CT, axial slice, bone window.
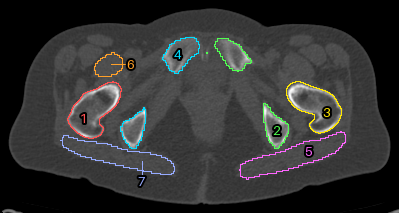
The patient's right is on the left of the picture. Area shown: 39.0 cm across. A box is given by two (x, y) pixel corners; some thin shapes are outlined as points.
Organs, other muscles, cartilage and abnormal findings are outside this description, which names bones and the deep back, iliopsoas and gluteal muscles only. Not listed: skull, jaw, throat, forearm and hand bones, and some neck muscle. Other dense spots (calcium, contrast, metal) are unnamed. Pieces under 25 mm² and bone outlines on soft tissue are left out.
Pelvic level.
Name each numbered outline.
1: right femur
2: left pelvic bone
3: left femur
4: right pelvic bone
5: left gluteus maximus
6: right iliopsoas muscle
7: right gluteus maximus
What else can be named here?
Left iliopsoas muscle: (283, 54)-(315, 79)